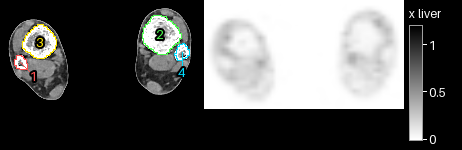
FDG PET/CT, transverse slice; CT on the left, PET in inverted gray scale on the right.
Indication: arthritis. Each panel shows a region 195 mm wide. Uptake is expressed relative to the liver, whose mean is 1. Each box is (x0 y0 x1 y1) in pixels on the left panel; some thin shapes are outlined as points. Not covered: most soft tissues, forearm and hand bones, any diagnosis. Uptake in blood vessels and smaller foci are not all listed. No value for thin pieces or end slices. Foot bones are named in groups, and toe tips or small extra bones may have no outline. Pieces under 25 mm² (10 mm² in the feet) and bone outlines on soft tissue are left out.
The slice passes through the lower legs.
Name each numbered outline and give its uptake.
1: right fibula
2: left tibia, mean uptake 0.1 times the liver's
3: right tibia, mean uptake 0.1 times the liver's
4: left fibula